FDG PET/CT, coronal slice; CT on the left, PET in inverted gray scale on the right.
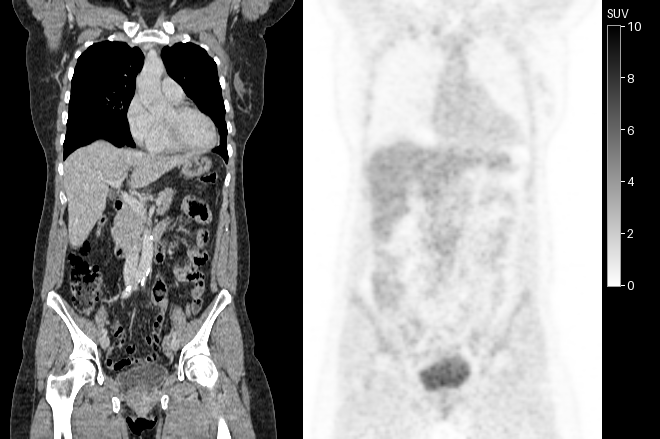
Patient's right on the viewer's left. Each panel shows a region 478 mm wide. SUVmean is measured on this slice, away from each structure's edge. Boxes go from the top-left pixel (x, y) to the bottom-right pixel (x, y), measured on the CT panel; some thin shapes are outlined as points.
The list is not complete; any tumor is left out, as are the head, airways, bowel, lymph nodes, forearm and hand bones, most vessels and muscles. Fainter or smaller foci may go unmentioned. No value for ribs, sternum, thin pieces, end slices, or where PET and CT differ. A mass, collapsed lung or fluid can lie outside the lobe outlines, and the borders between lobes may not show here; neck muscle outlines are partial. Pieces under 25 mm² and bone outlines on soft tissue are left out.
The plane lies in the middle of the trunk.
Structures:
- Urinary bladder: (117, 364) to (166, 391); peak SUV 7.2 in this picture
- Gallbladder: (109, 193) to (112, 198)
- Liver: (63, 141) to (190, 247); SUVmean about 2.8
- Left lower lobe: (213, 144) to (227, 162)
- Right lower lobe: (63, 101) to (125, 158); SUVmean about 0.5
- Right middle lobe: outline (84, 90) (108, 90) (117, 94) (132, 96) (124, 115) (134, 145) (124, 142) (116, 124) (107, 119) (92, 104) (82, 100) (70, 100) (71, 94) (83, 92); SUVmean about 0.5
- Left upper lobe: (161, 43) to (227, 145); SUVmean about 0.4
- Right upper lobe: (71, 41) to (142, 95); SUVmean about 0.4
- Pancreas: (115, 204) to (144, 235) and (156, 188) to (173, 213); SUVmean about 1.9
- Stomach: (182, 156) to (211, 177); SUVmean about 2.2
- Myocardium: outline (178, 103) (195, 107) (212, 120) (216, 129) (216, 143) (213, 147) (200, 153) (194, 153) (168, 142) (162, 121) (163, 118) (164, 120) (172, 120) (176, 134) (182, 143) (194, 148) (202, 148) (212, 140) (211, 129) (200, 115) (195, 112) (184, 112) (179, 115) (173, 113) (171, 107); SUVmean about 1.5
- Right atrium: (126, 96) to (157, 143); SUVmean about 1.8
- Left ventricle: (163, 109) to (211, 147); SUVmean about 1.6
- Right ventricle: (147, 118) to (181, 151); SUVmean about 1.6
- Aorta: (137, 58) to (167, 112) and (137, 229) to (153, 275); SUVmean about 1.9
- Left common iliac artery: (140, 276) to (145, 288)
- Left iliac artery: (171, 332) to (175, 337)
- Right iliac artery: outline (135, 274) (139, 274) (141, 276) (141, 280) (132, 285) (129, 295) (126, 297) (121, 297) (121, 293) (124, 289) (133, 284) and (102, 328) to (106, 335)
- Left iliac vein: (170, 338) to (178, 350); SUVmean about 1.6
- Right iliac vein: (100, 336) to (108, 348)
- Right common iliac vein: (125, 281) to (129, 284)
- Inferior vena cava: (123, 251) to (138, 279); SUVmean about 1.7
- Portal and splenic vein: outline (120, 189) (142, 204) (142, 213) (135, 211) (134, 208) (124, 200) (121, 196) and (106, 174) to (124, 188) and (156, 199) to (160, 205); SUVmean about 2.1
- Main pulmonary artery: (161, 77) to (181, 102); SUVmean about 1.7
- Left gluteus medius: (218, 304) to (240, 365); SUVmean about 1.2
- Right gluteus medius: (35, 308) to (59, 380); SUVmean about 1.1
- Left gluteus minimus: (210, 317) to (224, 367); SUVmean about 1.2
- Right gluteus minimus: (51, 317) to (71, 372); SUVmean about 1.1
- Left iliopsoas: outline (213, 298) (216, 299) (209, 316) (193, 337) (185, 344) (181, 344) (175, 335) (172, 324) (173, 308) (179, 308) (183, 311) (185, 322) (189, 323) (195, 317) (200, 316) and (207, 394) to (214, 402); SUVmean about 1.1
- Right iliopsoas: (65, 304) to (105, 340); SUVmean about 1.2
- Left ilium and acetabulum: outline (222, 289) (226, 289) (230, 295) (230, 301) (218, 311) (210, 326) (206, 340) (208, 354) (194, 355) (187, 363) (184, 363) (181, 366) (183, 378) (179, 380) (178, 366) (182, 347) (195, 337) (198, 330) (210, 316) (217, 301) (217, 296); SUVmean about 1.8
- Left inferior pubic (ischiopubic) ramus: (160, 394) to (167, 408)
- Right ilium and acetabulum: outline (49, 291) (53, 291) (59, 296) (61, 303) (75, 325) (94, 343) (99, 369) (103, 377) (101, 384) (97, 382) (97, 373) (93, 372) (87, 363) (84, 361) (72, 361) (70, 356) (74, 350) (74, 341) (65, 321) (53, 307) (46, 303); SUVmean about 1.8
- Right inferior pubic (ischiopubic) ramus: (111, 398) to (119, 412)
- Left clavicle: (163, 23) to (173, 35)
- Right clavicle: (124, 23) to (138, 37); SUVmean about 2.0
- Left femur: (186, 356) to (217, 387) and (217, 418) to (230, 438); SUVmean about 1.1
- Right femur: (46, 358) to (94, 438); SUVmean about 1.2
- Sternum: (134, 30) to (167, 42)
- Right ribs: (109, 36) to (112, 40) and (85, 41) to (91, 46) and (74, 53) to (79, 57) and (68, 68) to (72, 80) and (64, 92) to (69, 102) and (62, 113) to (66, 123) and (60, 135) to (63, 143) and (59, 163) to (61, 173) and (60, 191) to (65, 202)
- Left ribs: (201, 45) to (207, 50) and (214, 56) to (218, 65) and (219, 77) to (224, 87) and (224, 99) to (228, 112) and (227, 122) to (230, 132) and (228, 144) to (230, 155) and (225, 173) to (228, 185)